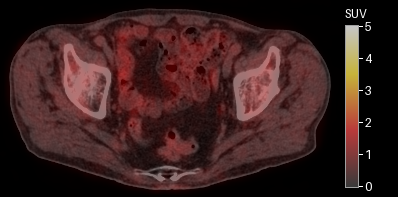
18F-FDG PET/CT, transverse slice; PET fused with CT.
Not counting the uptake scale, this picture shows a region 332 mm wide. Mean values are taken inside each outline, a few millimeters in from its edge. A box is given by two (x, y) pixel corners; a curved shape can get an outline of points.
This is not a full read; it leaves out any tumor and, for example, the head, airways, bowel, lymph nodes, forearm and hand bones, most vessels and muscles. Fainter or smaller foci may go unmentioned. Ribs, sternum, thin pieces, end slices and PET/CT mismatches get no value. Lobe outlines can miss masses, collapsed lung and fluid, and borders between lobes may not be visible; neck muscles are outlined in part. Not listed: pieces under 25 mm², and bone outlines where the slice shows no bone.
Pelvis.
| Structure | Location | Uptake |
|---|---|---|
| left external iliac artery | (230, 44)-(240, 56) | - |
| right external iliac or femoral artery | (95, 35)-(105, 45) | - |
| left external iliac vein | (222, 54)-(232, 76) | - |
| right external iliac or femoral vein | (104, 46)-(114, 60) | - |
| left gluteus maximus | outline (306, 120) (305, 142) (295, 150) (256, 157) (228, 170) (213, 171) (213, 166) (222, 157) (258, 135) (280, 131) | mean SUV 0.5 |
| right gluteus maximus | outline (24, 112) (45, 123) (60, 124) (81, 132) (117, 155) (131, 173) (41, 147) (27, 128) | mean SUV 0.5 |
| left gluteus medius | outline (307, 57) (317, 61) (322, 69) (320, 102) (308, 119) (263, 130) (261, 123) (267, 117) (280, 111) (303, 91) | mean SUV 0.5 |
| right gluteus medius | (16, 55)-(55, 120) | mean SUV 0.6 |
| left gluteus minimus | outline (290, 52) (300, 55) (297, 88) (277, 110) (261, 116) (283, 86) | mean SUV 0.6 |
| right gluteus minimus | outline (44, 49) (49, 52) (58, 85) (77, 111) (58, 105) (45, 88) (38, 68) (39, 54) | mean SUV 0.6 |
| left iliopsoas muscle | outline (279, 34) (286, 38) (283, 45) (272, 46) (258, 65) (239, 70) (236, 60) (241, 55) (254, 51) | mean SUV 0.6 |
| right iliopsoas muscle | (55, 32)-(103, 65) | mean SUV 0.6 |
| left iliac bone and acetabulum | (233, 47)-(280, 120) | mean SUV 0.9 |
| right iliac bone and acetabulum | (64, 44)-(111, 117) | mean SUV 0.8 |
| sacrum | (136, 166)-(198, 180) | - |